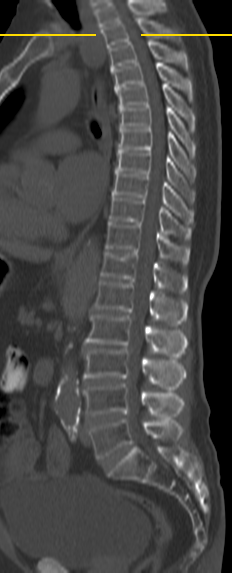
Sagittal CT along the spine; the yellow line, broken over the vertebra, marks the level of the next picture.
The slice is at T2.
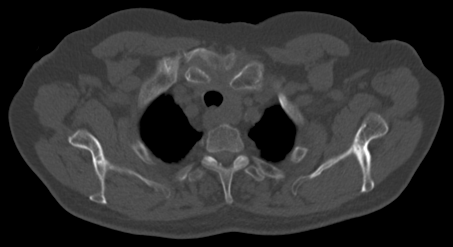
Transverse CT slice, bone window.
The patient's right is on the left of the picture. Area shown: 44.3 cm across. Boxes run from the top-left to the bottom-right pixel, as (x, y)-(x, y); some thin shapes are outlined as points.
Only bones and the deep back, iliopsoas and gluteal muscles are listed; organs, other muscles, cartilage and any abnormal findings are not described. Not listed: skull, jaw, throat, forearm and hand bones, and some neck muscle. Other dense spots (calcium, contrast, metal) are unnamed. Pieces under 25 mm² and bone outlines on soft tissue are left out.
On this slice:
T2 vertebra: (206, 124)-(242, 152) and outline (203, 159) (221, 164) (225, 168) (247, 161) (245, 166) (231, 175) (231, 203) (226, 201) (219, 173) (203, 166)
Part of T3: (245, 165)-(262, 180) and (189, 170)-(202, 180) and (234, 156)-(247, 163) and (205, 156)-(216, 161)
Left 1st rib: (279, 94)-(302, 123)
Left 2nd rib: (291, 147)-(307, 161)
Left 3rd rib: (257, 162)-(282, 178)
Right 1st rib: (139, 59)-(178, 106)
Right 2nd rib: (132, 142)-(151, 163)
Right 3rd rib: (179, 169)-(189, 179)
Sternum: (189, 48)-(237, 72)
Left clavicle: (228, 60)-(263, 89)
Right clavicle: (184, 64)-(210, 83)
Left scapula: outline (369, 114) (377, 114) (381, 116) (384, 119) (387, 125) (387, 131) (385, 134) (380, 137) (371, 140) (367, 145) (367, 149) (371, 159) (371, 177) (373, 180) (373, 187) (366, 191) (362, 191) (361, 190) (362, 173) (360, 166) (357, 160) (353, 156) (349, 156) (344, 159) (339, 160) (338, 162) (333, 165) (333, 167) (331, 169) (329, 167) (323, 170) (319, 175) (312, 179) (300, 178) (292, 186) (292, 190) (294, 192) (296, 190) (296, 194) (295, 195) (291, 188) (293, 183) (300, 176) (309, 175) (315, 171) (328, 158) (341, 153) (345, 150) (351, 142) (355, 133) (362, 122)
Right scapula: outline (77, 129) (91, 133) (113, 163) (133, 171) (147, 182) (124, 170) (109, 171) (104, 179) (106, 202) (92, 200) (90, 196) (100, 189) (100, 185) (91, 154) (69, 142) (69, 137)
Left deep back muscles: (234, 175)-(265, 201)
Right deep back muscles: (188, 173)-(219, 203)